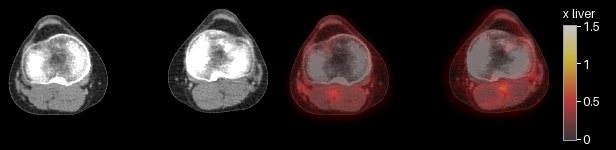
[18F]FDG PET/CT, transverse slice; left: CT; right: fused PET/CT.
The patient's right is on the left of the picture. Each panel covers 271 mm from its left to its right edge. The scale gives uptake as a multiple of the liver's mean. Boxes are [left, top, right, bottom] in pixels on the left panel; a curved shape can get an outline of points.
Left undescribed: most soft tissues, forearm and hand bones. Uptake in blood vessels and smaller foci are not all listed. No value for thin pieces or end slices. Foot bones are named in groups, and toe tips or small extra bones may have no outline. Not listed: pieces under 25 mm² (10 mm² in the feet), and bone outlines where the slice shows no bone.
Knee region.
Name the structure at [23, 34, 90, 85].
Right tibia, mean uptake 0.1 times the liver's.
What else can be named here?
Left tibia: [186, 31, 252, 80]; mean uptake 0.1 times the liver's